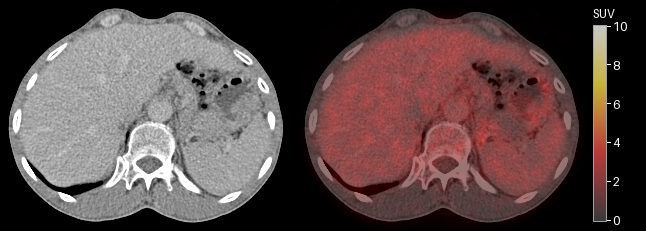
18F-FDG PET/CT, axial slice; left: CT; right: fused PET/CT.
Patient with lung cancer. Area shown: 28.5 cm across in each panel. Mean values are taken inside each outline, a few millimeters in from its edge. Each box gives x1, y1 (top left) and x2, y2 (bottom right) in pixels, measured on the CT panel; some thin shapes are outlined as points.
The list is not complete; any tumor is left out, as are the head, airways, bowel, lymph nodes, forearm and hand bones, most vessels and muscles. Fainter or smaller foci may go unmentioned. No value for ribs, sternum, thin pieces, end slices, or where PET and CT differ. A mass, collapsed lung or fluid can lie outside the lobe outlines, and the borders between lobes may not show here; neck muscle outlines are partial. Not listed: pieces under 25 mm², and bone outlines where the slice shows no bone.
Abdomen.
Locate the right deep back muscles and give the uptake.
At x1=83 y1=185 x2=143 y2=213; SUVmean 0.7.
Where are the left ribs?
At x1=235 y1=49 x2=251 y2=64 and x1=258 y1=79 x2=268 y2=91 and x1=269 y1=112 x2=274 y2=127 and x1=260 y1=157 x2=271 y2=176 and x1=221 y1=191 x2=240 y2=201.
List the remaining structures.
Aorta: x1=147 y1=100 x2=172 y2=121; SUVmean 1.9
Left deep back muscles: x1=153 y1=183 x2=211 y2=216; SUVmean 0.6
Right ribs: x1=49 y1=43 x2=66 y2=59 and x1=27 y1=74 x2=35 y2=88 and x1=13 y1=109 x2=20 y2=130 and x1=22 y1=157 x2=35 y2=179 and x1=58 y1=192 x2=74 y2=201
Inferior vena cava: x1=115 y1=99 x2=142 y2=121; SUVmean 1.8
Portal and splenic vein: x1=118 y1=52 x2=129 y2=70
Vertebra: x1=124 y1=122 x2=174 y2=188; SUVmean 2.0
Spleen: x1=184 y1=114 x2=268 y2=193; SUVmean 1.9
Right lower lobe: x1=64 y1=185 x2=94 y2=193
Pancreas: x1=173 y1=74 x2=197 y2=118; SUVmean 1.7
Stomach: x1=189 y1=74 x2=255 y2=136; SUVmean 1.6
Left adrenal gland: x1=179 y1=116 x2=183 y2=127
Liver: x1=21 y1=23 x2=234 y2=185; SUVmean 2.0